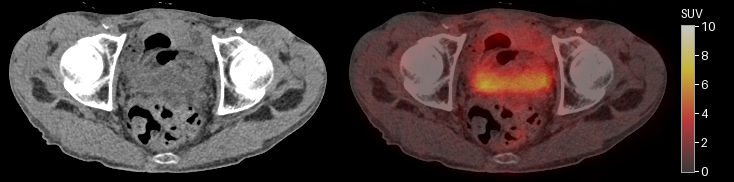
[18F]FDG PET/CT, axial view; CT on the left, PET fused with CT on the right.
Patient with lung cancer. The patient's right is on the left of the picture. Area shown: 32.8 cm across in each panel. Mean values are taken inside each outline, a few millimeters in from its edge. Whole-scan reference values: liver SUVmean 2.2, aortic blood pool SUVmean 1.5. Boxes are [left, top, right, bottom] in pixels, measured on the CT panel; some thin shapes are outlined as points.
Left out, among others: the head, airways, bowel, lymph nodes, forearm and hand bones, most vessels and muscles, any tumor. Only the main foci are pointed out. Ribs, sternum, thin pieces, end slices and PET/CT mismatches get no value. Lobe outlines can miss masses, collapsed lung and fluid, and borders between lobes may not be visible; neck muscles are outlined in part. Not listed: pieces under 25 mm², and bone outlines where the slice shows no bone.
Pelvis.
On this slice:
Urinary bladder: [126, 63, 173, 89] and [191, 60, 205, 85]; peak SUV 6.7 in this picture
Left external iliac or femoral artery: [235, 23, 243, 31]
Right external iliac or femoral artery: [103, 20, 111, 28]
Left external iliac or femoral vein: [226, 28, 234, 36]
Right external iliac or femoral vein: [109, 25, 117, 33]
Left gluteus maximus: [187, 115, 294, 162]; SUVmean 0.7
Right gluteus maximus: [36, 108, 140, 162]; SUVmean 0.7
Left gluteus medius: outline 307,75 314,75 317,82 302,110 294,116 276,113 276,109 301,90
Right gluteus medius: [10, 54, 46, 107]; SUVmean 0.8
Left gluteus minimus: outline 293,60 297,60 300,66 297,81 275,101 270,101 273,92 280,87 289,74
Right gluteus minimus: outline 39,60 41,67 63,89 65,97 55,96 47,91 36,77 36,66; SUVmean 0.9
Left iliopsoas: [244, 25, 280, 42]; SUVmean 0.9
Right iliopsoas: [58, 14, 97, 34]; SUVmean 0.6
Left hip bone around the acetabulum: [212, 35, 263, 114]; SUVmean 0.8
Right ilium and acetabulum: [67, 34, 125, 110]; SUVmean 0.7
Coccyx or lowest sacrum: [155, 152, 174, 162]
Left femur: [230, 49, 274, 92]; SUVmean 0.5
Right femur: [59, 43, 103, 86]; SUVmean 0.7
Increased uptake in or close to the urinary bladder lies at [134, 70, 210, 93]; peak SUV 6.7 in this picture.